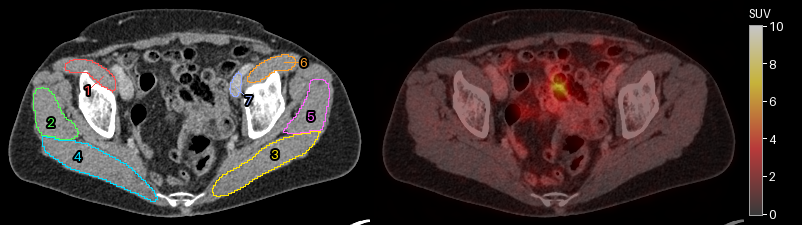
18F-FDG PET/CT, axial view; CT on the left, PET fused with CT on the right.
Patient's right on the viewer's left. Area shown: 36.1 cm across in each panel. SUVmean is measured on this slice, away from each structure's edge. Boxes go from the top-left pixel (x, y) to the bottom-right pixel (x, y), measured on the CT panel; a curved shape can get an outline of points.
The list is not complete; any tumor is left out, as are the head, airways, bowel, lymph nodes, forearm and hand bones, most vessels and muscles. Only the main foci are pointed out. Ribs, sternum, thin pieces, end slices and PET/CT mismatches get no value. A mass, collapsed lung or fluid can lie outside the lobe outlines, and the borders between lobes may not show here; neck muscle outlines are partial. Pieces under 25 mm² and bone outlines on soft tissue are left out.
The slice passes through the pelvis.
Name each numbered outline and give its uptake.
1: right iliopsoas, SUVmean about 0.9
2: right gluteus medius, SUVmean about 0.9
3: left gluteus maximus, SUVmean about 0.7
4: right gluteus maximus, SUVmean about 0.7
5: left gluteus medius, SUVmean about 0.8
6: left iliopsoas, SUVmean about 0.9
7: left external iliac or femoral vein
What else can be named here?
Left external iliac or femoral artery: (239, 63) to (252, 75)
Right external iliac or femoral artery: (112, 65) to (121, 78)
Right iliac or femoral vein: (119, 74) to (132, 99)
Left gluteus minimus: outline (296, 74) (303, 79) (302, 95) (288, 121) (273, 132) (273, 127) (286, 107) (290, 82); SUVmean about 0.8
Right gluteus minimus: outline (59, 80) (68, 85) (72, 101) (88, 122) (89, 129) (75, 121) (62, 106) (56, 92); SUVmean about 0.8
Left ilium and acetabulum: (244, 71) to (283, 138); SUVmean about 1.0
Right ilium and acetabulum: (79, 73) to (115, 136); SUVmean about 1.1
Coccyx or lowest sacrum: (158, 193) to (201, 206)
There is also increased uptake at (175, 73) to (194, 98) (peak SUV 6.8 in this picture).